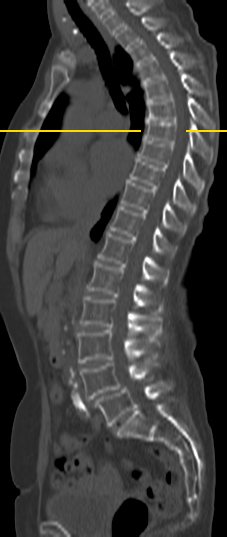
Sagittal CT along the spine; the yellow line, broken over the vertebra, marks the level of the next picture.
The line crosses the T7 vertebral body.
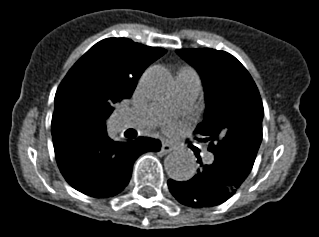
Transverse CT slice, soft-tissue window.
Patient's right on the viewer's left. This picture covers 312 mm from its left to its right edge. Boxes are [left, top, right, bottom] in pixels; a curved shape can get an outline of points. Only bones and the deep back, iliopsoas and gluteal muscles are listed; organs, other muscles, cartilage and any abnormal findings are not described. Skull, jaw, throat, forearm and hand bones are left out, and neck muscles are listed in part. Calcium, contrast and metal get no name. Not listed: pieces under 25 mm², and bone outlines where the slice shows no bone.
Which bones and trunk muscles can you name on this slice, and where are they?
Part of T6 at [143, 218, 146, 224]. The T7 vertebra is at outline 143,156 153,156 159,161 162,167 160,194 179,208 177,214 169,214 159,204 143,206 136,201 119,209 112,207 120,196 134,191 135,165. The left 3rd rib is at [228, 48, 246, 67]. The left 4th rib is at [263, 101, 268, 120]. Left 5th rib at [263, 127, 267, 141]. Left 6th rib: [252, 156, 260, 177]. Left 7th rib: [214, 193, 239, 212]. Right 3rd rib: [82, 33, 108, 53]. The right 4th rib is at [49, 87, 56, 103]. Right 5th rib at [46, 111, 51, 127]. Right 6th rib: [47, 141, 54, 160]. The right 7th rib is at [66, 185, 89, 201]. Sternum at [147, 33, 180, 47]. Left scapula: [250, 145, 283, 190]. Right scapula at [28, 148, 53, 191]. The left deep back muscles are at [151, 208, 176, 221]. The right deep back muscles are at [118, 205, 140, 218].